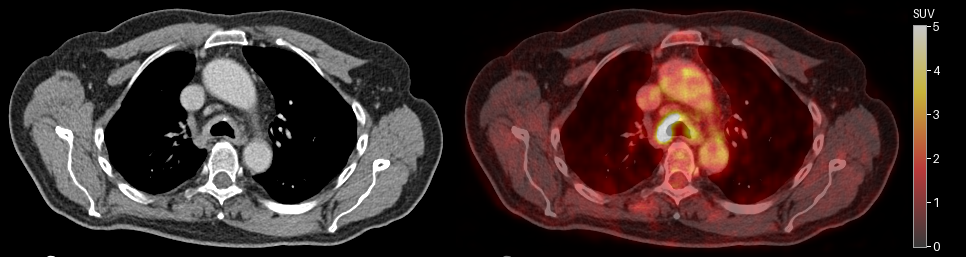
18F-FDG PET/CT, axial view; CT on the left, PET fused with CT on the right.
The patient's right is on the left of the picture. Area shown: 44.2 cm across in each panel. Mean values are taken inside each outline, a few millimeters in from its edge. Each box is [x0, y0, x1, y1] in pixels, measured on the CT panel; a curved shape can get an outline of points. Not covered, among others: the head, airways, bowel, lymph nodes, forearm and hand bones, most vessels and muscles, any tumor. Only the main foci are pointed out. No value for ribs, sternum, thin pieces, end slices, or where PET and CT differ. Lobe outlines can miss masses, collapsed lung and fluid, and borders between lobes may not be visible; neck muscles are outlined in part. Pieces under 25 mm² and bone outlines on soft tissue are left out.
Chest.
The lower lobe of the left lung is at [254, 157, 341, 202], mean SUV 0.7. The lower lobe of the right lung is at [169, 163, 201, 188]. The upper lobe of the left lung is at [243, 48, 356, 167], mean SUV 0.6. The upper lobe of the right lung is at [105, 52, 205, 193], mean SUV 0.7. Aorta [203, 60, 256, 110] and [243, 138, 271, 171]: mean SUV 2.4. The left paraspinal muscles are at [226, 197, 265, 221], mean SUV 0.8. The right paraspinal muscles are at [177, 195, 214, 217], mean SUV 1.2. Left scapula at outline 377,159 387,160 389,162 388,166 379,170 375,174 374,184 367,195 354,208 342,214 335,223 335,229 330,231 329,228 334,220 339,215 352,208 371,185 373,180 373,162. The right scapula is at outline 58,126 72,133 70,168 76,181 92,200 98,216 89,213 90,201 70,174 69,144 56,132. Sternum: [204, 31, 247, 47]. Vertebra outline 218,143 227,143 234,149 237,168 234,180 227,171 220,170 211,178 211,184 217,189 234,185 241,191 222,202 208,191 197,191 186,197 186,189 196,189 208,182 209,157: mean SUV 2.0. Right ribs: [129, 46, 173, 85] and [95, 129, 102, 148] and [98, 157, 111, 176] and [120, 185, 151, 204]. Left ribs: [279, 40, 287, 44] and [291, 46, 322, 74] and [352, 101, 364, 124] and [357, 135, 367, 154] and [335, 163, 354, 187] and [268, 203, 313, 213].
A focus of increased uptake lies in the chest, near the midline, at [200, 113, 224, 142]; peak above the display maximum of SUV 5. Focal uptake in the chest, near the midline, at [232, 128, 237, 134]: SUV up to 4.1 here.